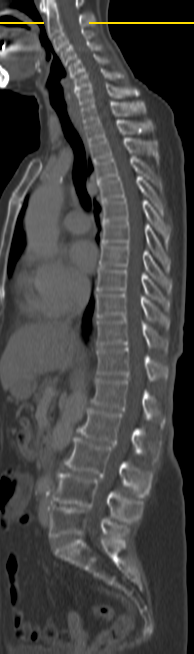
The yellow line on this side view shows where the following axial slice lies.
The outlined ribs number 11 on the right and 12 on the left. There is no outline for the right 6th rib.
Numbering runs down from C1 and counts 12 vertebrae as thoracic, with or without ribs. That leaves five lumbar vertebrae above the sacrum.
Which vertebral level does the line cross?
The line crosses the C2 vertebral body.
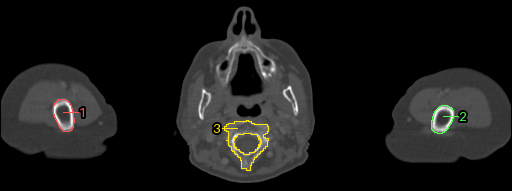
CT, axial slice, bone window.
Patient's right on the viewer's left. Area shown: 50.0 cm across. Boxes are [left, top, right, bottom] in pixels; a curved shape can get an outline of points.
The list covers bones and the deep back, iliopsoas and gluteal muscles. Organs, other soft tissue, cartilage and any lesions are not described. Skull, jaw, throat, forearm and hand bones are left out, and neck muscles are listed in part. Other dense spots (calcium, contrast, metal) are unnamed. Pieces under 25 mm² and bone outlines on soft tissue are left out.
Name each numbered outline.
1: right humerus
2: left humerus
3: C2 vertebra